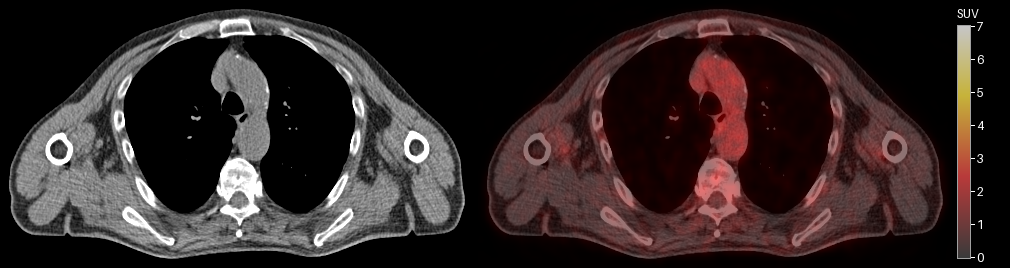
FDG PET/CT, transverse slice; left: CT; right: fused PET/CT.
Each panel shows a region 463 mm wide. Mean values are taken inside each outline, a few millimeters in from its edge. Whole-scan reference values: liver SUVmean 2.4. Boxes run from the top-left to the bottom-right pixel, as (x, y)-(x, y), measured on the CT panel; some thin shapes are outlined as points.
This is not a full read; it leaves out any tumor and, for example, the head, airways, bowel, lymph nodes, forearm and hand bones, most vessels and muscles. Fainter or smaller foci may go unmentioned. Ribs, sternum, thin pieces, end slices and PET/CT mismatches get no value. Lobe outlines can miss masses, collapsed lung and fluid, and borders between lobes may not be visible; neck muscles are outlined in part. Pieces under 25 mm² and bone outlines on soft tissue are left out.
The slice passes through the chest.
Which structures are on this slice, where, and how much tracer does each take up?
[{"structure": "lower lobe of the left lung", "location": "(260, 146)-(341, 211)", "uptake": "mean SUV 0.4, well below the liver"}, {"structure": "upper lobe of the left lung", "location": "(245, 36)-(353, 165)", "uptake": "mean SUV 0.4, well below the liver"}, {"structure": "upper lobe of the right lung", "location": "(125, 38)-(235, 211)", "uptake": "mean SUV 0.4, well below the liver"}, {"structure": "aorta", "location": "(230, 59)-(270, 160)", "uptake": "mean SUV 2.0, below the liver"}, {"structure": "left paraspinal muscles", "location": "(245, 213)-(279, 234)", "uptake": "mean SUV 1.0"}, {"structure": "right paraspinal muscles", "location": "(202, 215)-(235, 235)", "uptake": "mean SUV 0.9"}, {"structure": "left humerus", "location": "(404, 131)-(428, 162)", "uptake": "mean SUV 0.7"}, {"structure": "right humerus", "location": "(46, 133)-(72, 165)", "uptake": "mean SUV 0.6"}, {"structure": "left scapula", "location": "outline (348, 208) (352, 212) (350, 219) (320, 245) (317, 245) (314, 241) (316, 235) (325, 231)", "uptake": "mean SUV 0.9"}, {"structure": "right scapula", "location": "outline (127, 206) (158, 234) (172, 238) (173, 242) (167, 244) (148, 230) (127, 221) (123, 216) (123, 209)", "uptake": "mean SUV 1.0"}, {"structure": "sternum", "location": "(219, 18)-(253, 36)"}, {"structure": "vertebrae (parts of two levels)", "location": "(223, 158)-(256, 175) and (220, 173)-(259, 223)", "uptake": "mean SUV 1.7"}, {"structure": "right ribs", "location": "(163, 41)-(170, 48) and (117, 76)-(130, 97) and (114, 112)-(124, 131) and (123, 141)-(133, 163) and (136, 179)-(155, 206)"}, {"structure": "left ribs", "location": "(291, 33)-(316, 51) and (336, 67)-(352, 83) and (353, 98)-(363, 117) and (350, 132)-(358, 154) and (327, 175)-(346, 206) and (257, 183)-(262, 196)"}]